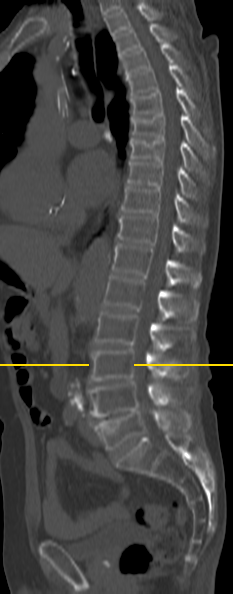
The yellow line on this side view shows where the following axial slice lies.
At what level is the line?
The line crosses the L3 vertebral body.
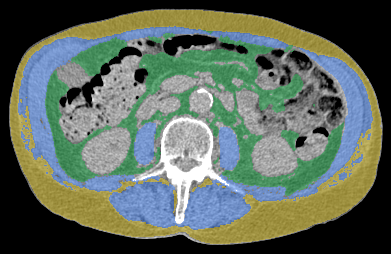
CT, axial slice, soft-tissue window, with three tissues tinted.
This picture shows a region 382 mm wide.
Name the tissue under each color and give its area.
Blue: skeletal muscle, 148 cm²
Yellow: subcutaneous fat, 168 cm²
Green: visceral fat, 125 cm²